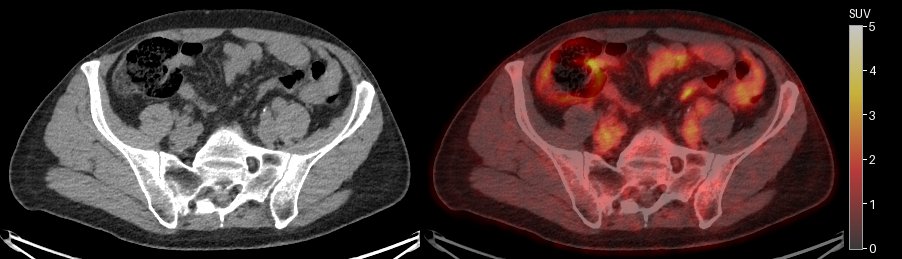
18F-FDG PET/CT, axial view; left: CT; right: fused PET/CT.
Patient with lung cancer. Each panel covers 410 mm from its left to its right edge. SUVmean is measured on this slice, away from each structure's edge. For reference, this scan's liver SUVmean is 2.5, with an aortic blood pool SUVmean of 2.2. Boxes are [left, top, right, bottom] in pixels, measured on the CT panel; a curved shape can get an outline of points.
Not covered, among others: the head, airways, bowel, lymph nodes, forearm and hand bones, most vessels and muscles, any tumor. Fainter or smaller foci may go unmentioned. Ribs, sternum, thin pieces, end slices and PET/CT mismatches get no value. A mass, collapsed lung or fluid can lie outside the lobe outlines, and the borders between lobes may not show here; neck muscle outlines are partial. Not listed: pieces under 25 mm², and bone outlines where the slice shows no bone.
Pelvis.
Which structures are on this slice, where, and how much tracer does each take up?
Left iliac artery at [272, 99, 283, 109]. Right iliac artery at [176, 115, 189, 127]. The left iliac vein is at [258, 119, 275, 142], SUVmean 2.4, similar to the liver. Right iliac vein [171, 127, 193, 145]: SUVmean 2.6, similar to the liver. Left deep back muscles, [229, 206, 266, 227], SUVmean 0.8. The right deep back muscles are at [183, 214, 215, 230], SUVmean 0.9. The left gluteus maximus is at [300, 192, 347, 222], SUVmean 0.7. Right gluteus maximus, outline 51,167 82,175 129,198 148,212 155,229 143,228 124,217 62,193 46,177 46,171, SUVmean 0.7. The left gluteus medius is at outline 374,108 379,113 380,128 364,159 330,193 314,201 305,201 303,190 316,166 353,137, SUVmean 0.6. Right gluteus medius, outline 68,92 73,96 75,118 96,145 132,174 137,184 135,193 125,191 91,171 66,164 50,147 47,129 59,100, SUVmean 0.7. Right gluteus minimus outline 81,79 85,84 89,116 112,150 95,140 78,118 76,90: SUVmean 0.7. Left iliopsoas [272, 99, 353, 152]: SUVmean 0.6. Right iliopsoas [101, 93, 173, 148]: SUVmean 0.5. Left ilium outline 363,81 373,88 370,109 364,120 311,165 297,194 295,216 285,226 277,228 270,207 271,195 287,171 292,156 319,150 344,129 354,111 357,86: SUVmean 1.1. The right ilium is at outline 93,60 98,61 96,79 100,107 110,130 127,145 157,154 159,179 177,211 172,228 163,225 149,208 129,161 95,125 90,109 89,84 81,69 84,63, SUVmean 1.0. Sacrum [160, 129, 288, 221]: SUVmean 1.1.